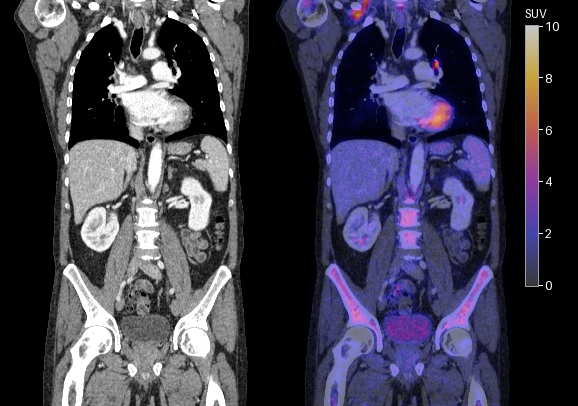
FDG PET/CT, coronal reformat; left: CT; right: fused PET/CT.
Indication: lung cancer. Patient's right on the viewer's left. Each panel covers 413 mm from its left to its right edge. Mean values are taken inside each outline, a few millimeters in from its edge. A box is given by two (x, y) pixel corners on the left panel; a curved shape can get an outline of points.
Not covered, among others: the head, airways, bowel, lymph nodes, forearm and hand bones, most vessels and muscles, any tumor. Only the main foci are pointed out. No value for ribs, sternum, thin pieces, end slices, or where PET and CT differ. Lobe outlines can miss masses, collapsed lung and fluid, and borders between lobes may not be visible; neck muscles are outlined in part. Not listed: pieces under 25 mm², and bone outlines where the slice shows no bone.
The plane lies in the middle of the trunk.
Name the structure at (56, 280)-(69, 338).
Right gluteus medius, SUVmean 1.0.
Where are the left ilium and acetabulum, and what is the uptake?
Outline (220, 265) (227, 267) (230, 271) (230, 277) (219, 288) (209, 308) (205, 317) (207, 328) (202, 331) (195, 328) (188, 329) (185, 333) (180, 334) (176, 339) (176, 348) (174, 349) (172, 339) (176, 324) (201, 301) (213, 283) (213, 278); SUVmean 3.3.
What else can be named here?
Left iliopsoas: outline (165, 224) (169, 225) (183, 252) (190, 289) (194, 291) (206, 281) (210, 274) (214, 273) (208, 290) (188, 312) (183, 314) (179, 311) (174, 289) (168, 279) (165, 263) (163, 262) (161, 232) and (202, 364)-(208, 374); SUVmean 0.8
Myocardium: (163, 100)-(188, 131); SUVmean 5.5
Left lower lobe: (166, 91)-(226, 141); SUVmean 0.5
Left gluteus minimus: (210, 293)-(223, 339); SUVmean 0.9
Left iliac artery: (157, 260)-(162, 268) and (170, 287)-(173, 293)
Left ribs: (168, 11)-(177, 18) and (188, 24)-(195, 30) and (202, 37)-(207, 43) and (210, 52)-(214, 60) and (213, 68)-(217, 75) and (217, 83)-(221, 90) and (219, 101)-(224, 110) and (224, 119)-(228, 129) and (227, 143)-(230, 152) and (229, 168)-(231, 176)
Pancreas: (195, 162)-(201, 168)
Left iliac vein: (140, 260)-(161, 279) and (170, 298)-(178, 314); SUVmean 1.1
Left thyroid lobe: (145, 15)-(147, 21) and (145, 24)-(147, 31)
Left ventricle: (167, 108)-(173, 120)
Left femur: (180, 328)-(209, 356) and (206, 376)-(224, 405); SUVmean 1.2
Right iliac vein: (116, 299)-(123, 310)
Spleen: (201, 136)-(228, 191); SUVmean 2.4
Right scapula: (73, 1)-(78, 6)
Left upper lobe: (157, 18)-(216, 98); SUVmean 0.4
Aorta: (148, 141)-(161, 188) and (142, 48)-(159, 58); SUVmean 1.8
Right gluteus minimus: (69, 282)-(82, 333); SUVmean 1.0
Left pubic bone: (154, 362)-(161, 374)
Stomach: (168, 142)-(190, 154); SUVmean 2.4
Liver: (69, 139)-(128, 223); SUVmean 1.9
Right upper lobe: (73, 24)-(122, 96); SUVmean 0.5
Right clavicle: (89, 2)-(97, 10)
Inferior vena cava: (125, 149)-(136, 172) and (130, 122)-(142, 139); SUVmean 1.5
Pulmonary artery: (111, 74)-(145, 91) and (151, 61)-(167, 79); SUVmean 1.5
Left atrium: (124, 87)-(170, 122); SUVmean 1.8
Right femur: (62, 327)-(111, 405); SUVmean 1.3
Right middle lobe: (83, 89)-(106, 97)
Right ribs: (101, 16)-(110, 25) and (86, 32)-(92, 40) and (76, 50)-(79, 57) and (70, 66)-(73, 73) and (69, 81)-(72, 90) and (67, 97)-(71, 105) and (66, 113)-(70, 122) and (65, 131)-(68, 141) and (64, 153)-(67, 163) and (64, 177)-(67, 184) and (65, 203)-(68, 206)
Right humerus: (35, 0)-(65, 26); SUVmean 1.3
Right iliac artery: (116, 280)-(125, 299)
Left gluteus medius: (222, 280)-(234, 336); SUVmean 0.9
Vertebrae (parts of five levels): (135, 3)-(139, 5) and (142, 197)-(151, 202) and (137, 207)-(157, 225) and (135, 230)-(158, 247) and (142, 255)-(151, 258); SUVmean 3.8
Right lower lobe: (68, 95)-(137, 146); SUVmean 0.5
Right adrenal gland: (123, 173)-(131, 190)
Right iliopsoas: outline (128, 216) (131, 229) (128, 257) (122, 281) (113, 298) (111, 309) (107, 311) (88, 290) (82, 276) (85, 275) (92, 284) (98, 287) (104, 284) (109, 252) (123, 220); SUVmean 0.9
Right kidney: (80, 207)-(118, 251); SUVmean 2.0
Urinary bladder: (121, 315)-(169, 342); peak SUV 3.9 in this picture
Left humerus: (208, 0)-(223, 2)
Left adrenal gland: (168, 166)-(174, 178)
Left scapula: (208, 1)-(219, 10)
Right inferior pubic (ischiopubic) ramus: (127, 364)-(136, 376)
Left kidney: (180, 177)-(211, 230); SUVmean 1.9
Right ilium and acetabulum: outline (69, 263) (75, 265) (87, 290) (114, 320) (119, 334) (120, 348) (118, 351) (115, 350) (115, 340) (111, 335) (110, 337) (108, 333) (101, 329) (87, 329) (85, 326) (87, 320) (86, 311) (76, 287) (63, 273); SUVmean 3.3
Right common iliac vein: (127, 259)-(139, 275); SUVmean 1.1
A focus of increased uptake lies in the lower neck, right of the midline, next to the right clavicle, at (87, 0)-(108, 20); peak SUV 7.3 in this picture. Focal uptake in the chest, left of the midline, next to the left upper lobe and the pulmonary artery, at (170, 59)-(177, 71): peak SUV 7.0 in this picture. Focal uptake in the lower neck, near the midline, at (132, 0)-(143, 14): peak SUV 3.6 in this picture. At the edge of a vertebra, degenerative change or muscle can take up FDG; infection, inflammation or a tumor can look the same.